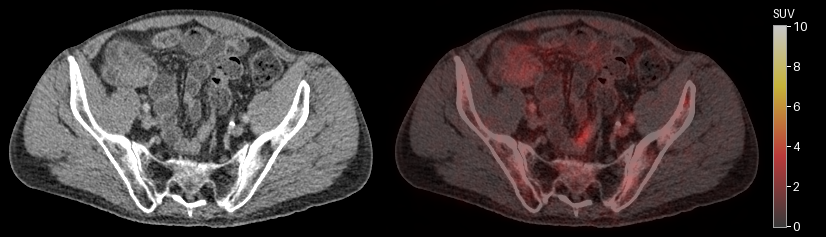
18F-FDG PET/CT, axial view; CT on the left, PET fused with CT on the right.
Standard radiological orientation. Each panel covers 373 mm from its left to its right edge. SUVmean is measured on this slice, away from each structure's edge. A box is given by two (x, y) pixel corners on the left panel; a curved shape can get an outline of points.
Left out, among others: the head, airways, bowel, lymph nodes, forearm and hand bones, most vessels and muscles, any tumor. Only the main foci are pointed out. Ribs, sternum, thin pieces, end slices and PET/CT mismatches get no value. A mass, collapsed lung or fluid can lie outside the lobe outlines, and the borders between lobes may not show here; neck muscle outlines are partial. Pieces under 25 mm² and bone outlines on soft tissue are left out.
Pelvis.
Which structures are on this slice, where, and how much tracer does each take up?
| Structure | Location | Uptake |
|---|---|---|
| left iliac artery | (242, 114)-(248, 122) | - |
| right iliac artery | (142, 103)-(150, 111) | - |
| left iliac vein | (231, 125)-(244, 136) | - |
| right iliac vein | (142, 114)-(153, 128) | - |
| left deep back muscles | (199, 206)-(216, 216) | - |
| right deep back muscles | (160, 200)-(184, 214) | SUVmean 0.5 |
| left gluteus maximus | outline (328, 166) (336, 166) (338, 174) (324, 187) (286, 197) (259, 210) (246, 210) (268, 186) | SUVmean 0.4 |
| right gluteus maximus | (49, 163)-(131, 208) | SUVmean 0.4 |
| left gluteus medius | outline (331, 78) (341, 83) (352, 109) (355, 126) (352, 150) (332, 161) (268, 179) (272, 169) (286, 155) (328, 127) (326, 100) | SUVmean 0.5 |
| right gluteus medius | outline (43, 80) (50, 81) (54, 116) (59, 124) (83, 145) (101, 154) (114, 169) (113, 174) (71, 157) (40, 156) (28, 147) (26, 121) (32, 95) | SUVmean 0.3 |
| left gluteus minimus | (289, 80)-(327, 147) | SUVmean 0.4 |
| right gluteus minimus | outline (62, 68) (67, 71) (68, 107) (93, 138) (94, 144) (77, 136) (63, 122) (55, 107) (55, 75) | SUVmean 0.5 |
| left iliopsoas | (248, 61)-(304, 133) | SUVmean 0.6 |
| right iliopsoas | (83, 68)-(138, 133) | SUVmean 0.5 |
| left ilium | outline (302, 80) (308, 85) (307, 117) (279, 149) (247, 201) (235, 210) (226, 210) (225, 206) (239, 190) (237, 185) (249, 148) (288, 113) | SUVmean 1.2 |
| right ilium | outline (68, 57) (73, 57) (78, 65) (85, 99) (94, 119) (112, 134) (122, 135) (130, 142) (139, 176) (155, 202) (150, 211) (137, 205) (105, 149) (72, 111) | SUVmean 1.1 |
| sacrum | (132, 145)-(245, 214) | SUVmean 0.8 |